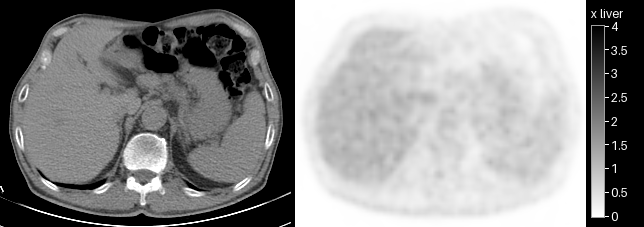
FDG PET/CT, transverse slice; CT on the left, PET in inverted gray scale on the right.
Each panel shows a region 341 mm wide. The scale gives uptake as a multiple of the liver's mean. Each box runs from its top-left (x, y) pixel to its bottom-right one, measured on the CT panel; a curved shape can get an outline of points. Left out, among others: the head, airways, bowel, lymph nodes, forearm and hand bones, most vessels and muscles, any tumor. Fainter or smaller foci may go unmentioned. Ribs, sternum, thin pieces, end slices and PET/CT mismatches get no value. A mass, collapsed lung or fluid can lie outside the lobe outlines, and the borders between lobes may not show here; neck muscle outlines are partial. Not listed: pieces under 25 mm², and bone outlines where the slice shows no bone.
Abdomen.
On this slice:
Right adrenal gland: (119, 122) to (121, 132)
Liver: (23, 26) to (140, 184); mean uptake on this slice 1.0 times the whole liver's mean
Right lower lobe: (87, 182) to (99, 188)
Pancreas: (137, 73) to (189, 109); mean uptake 0.7 times the liver's
Spleen: (188, 91) to (265, 182); mean uptake 0.8 times the liver's
Stomach: (179, 62) to (231, 138) and (101, 39) to (140, 67); mean uptake 0.8 times the liver's
Aorta: (142, 104) to (167, 129); mean uptake 0.8 times the liver's
Inferior vena cava: (117, 110) to (126, 118)
Portal and splenic vein: (102, 89) to (109, 94)
Left deep back muscles: (149, 187) to (206, 210); mean uptake 0.3 times the liver's
Right deep back muscles: (83, 187) to (136, 207); mean uptake 0.3 times the liver's
Vertebrae (parts of two levels): (124, 133) to (166, 173) and (153, 176) to (163, 193) and (126, 177) to (133, 189) and (129, 182) to (156, 204); mean uptake 0.7 times the liver's
Right ribs: (19, 85) to (27, 101) and (16, 128) to (22, 148) and (42, 179) to (57, 190) and (94, 183) to (110, 193)
Left ribs: (265, 84) to (273, 100) and (266, 127) to (273, 147) and (234, 178) to (249, 190) and (184, 188) to (201, 195)